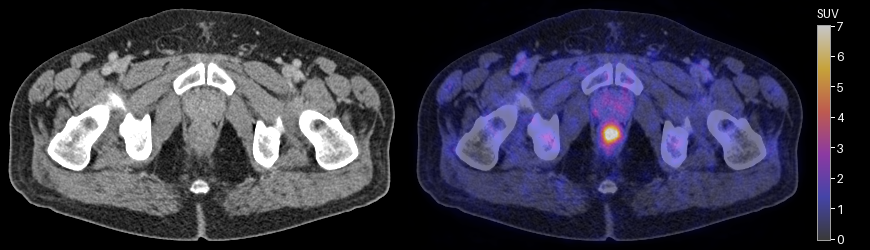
FDG PET/CT, transverse slice; left: CT; right: fused PET/CT.
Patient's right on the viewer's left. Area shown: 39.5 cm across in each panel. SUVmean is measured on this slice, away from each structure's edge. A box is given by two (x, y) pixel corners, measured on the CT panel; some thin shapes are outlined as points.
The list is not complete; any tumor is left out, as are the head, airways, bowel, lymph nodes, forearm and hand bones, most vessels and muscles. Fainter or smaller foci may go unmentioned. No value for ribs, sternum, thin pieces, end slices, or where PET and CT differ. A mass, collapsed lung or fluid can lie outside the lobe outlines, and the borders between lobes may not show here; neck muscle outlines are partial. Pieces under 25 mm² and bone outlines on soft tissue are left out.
Pelvis.
Structures:
- Left gluteus maximus: (224, 166)-(366, 215); SUVmean 0.6
- Right gluteus maximus: (44, 169)-(177, 215); SUVmean 0.6
- Left iliopsoas: (304, 79)-(334, 110); SUVmean 0.9
- Right iliopsoas: (73, 71)-(103, 102); SUVmean 0.8
- Left ischium: (254, 121)-(281, 167); SUVmean 1.5
- Left pubic bone: (208, 61)-(235, 95); SUVmean 1.5
- Right ischium: (120, 114)-(150, 159); SUVmean 1.5
- Right pubic bone: (174, 62)-(204, 93); SUVmean 1.3
- Coccyx or lowest sacrum: (191, 180)-(207, 192)
- Left femur: (299, 109)-(357, 169); SUVmean 0.8
- Right femur: (48, 93)-(124, 170); SUVmean 0.7
There is also increased uptake at (194, 125)-(211, 143) (peak above SUV 7, the top of the scale), outside the named organs.